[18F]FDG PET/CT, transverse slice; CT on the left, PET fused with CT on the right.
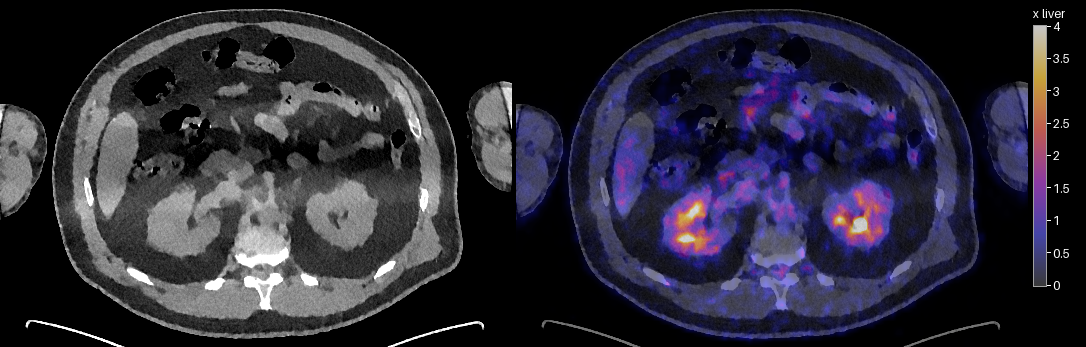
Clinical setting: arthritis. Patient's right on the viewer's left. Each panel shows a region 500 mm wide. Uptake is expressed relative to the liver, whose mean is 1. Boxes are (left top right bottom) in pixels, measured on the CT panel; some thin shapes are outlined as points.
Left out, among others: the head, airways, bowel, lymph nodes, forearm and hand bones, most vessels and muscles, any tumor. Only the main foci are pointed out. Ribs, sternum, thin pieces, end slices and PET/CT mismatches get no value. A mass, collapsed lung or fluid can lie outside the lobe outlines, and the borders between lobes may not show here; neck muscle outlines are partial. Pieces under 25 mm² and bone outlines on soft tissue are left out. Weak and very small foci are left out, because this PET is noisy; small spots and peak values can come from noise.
Abdomen.
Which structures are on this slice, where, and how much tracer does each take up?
| Structure | Location | Uptake |
|---|---|---|
| left kidney | (307 179 380 246) | about 1.8 x liver |
| right kidney | (147 187 218 255) | about 2.0 x liver |
| liver | (96 115 134 214) | mean uptake on this slice 0.9 times the whole liver's mean |
| pancreas | (212 149 252 180) | about 0.8 x liver |
| aorta | (258 202 278 223) | about 1.2 x liver |
| IVC | (218 181 241 198) | about 1.2 x liver |
| left paraspinal muscles | (272 281 359 313) | about 0.3 x liver |
| right paraspinal muscles | (169 287 257 315) | about 0.3 x liver |
| vertebrae (parts of two levels) | (253 259 271 264) and (272 273 281 280) and (247 276 281 309) and (244 276 251 287) | about 0.4 x liver |
| right ribs | (84 179 93 204) and (127 268 153 284) and (205 277 225 289) | - |
| left ribs | (409 117 420 136) and (421 190 427 210) and (374 261 394 278) and (300 274 317 284) | - |
On PET there is increased uptake at (317 192 363 240) and (358 227 365 233), in or next to the left kidney (highest among them: peak above the display maximum of 4 x liver). Increased uptake in or close to the right kidney lies at (158 200 194 251); peak above the display maximum of 4 x liver.